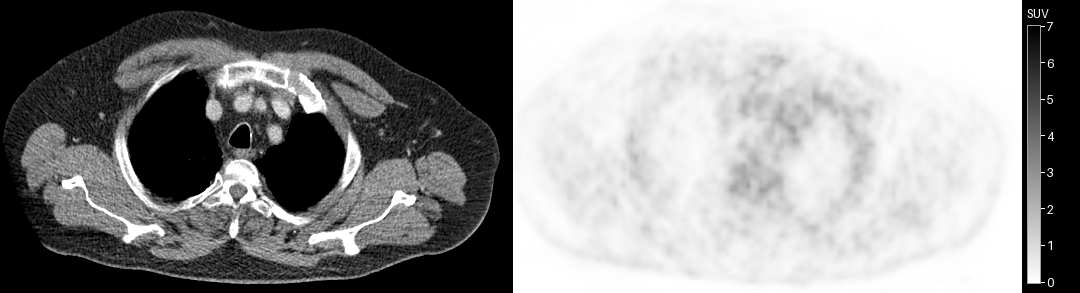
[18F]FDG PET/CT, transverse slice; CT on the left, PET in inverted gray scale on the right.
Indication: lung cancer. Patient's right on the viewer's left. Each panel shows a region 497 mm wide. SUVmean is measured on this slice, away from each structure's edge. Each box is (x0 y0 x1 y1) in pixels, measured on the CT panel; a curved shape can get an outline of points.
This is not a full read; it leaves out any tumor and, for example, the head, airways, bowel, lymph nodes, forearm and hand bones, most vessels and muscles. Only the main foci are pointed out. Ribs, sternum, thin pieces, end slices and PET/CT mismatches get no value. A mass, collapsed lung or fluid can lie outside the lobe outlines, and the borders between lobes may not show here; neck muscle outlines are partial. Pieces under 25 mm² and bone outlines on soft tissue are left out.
The slice passes through the chest.
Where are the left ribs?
At (288 70 325 113) and (341 137 359 187) and outline 259,183 261,193 276,206 291,216 307,221 293,223 274,213 271,206 258,192 256,187.
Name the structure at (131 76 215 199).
Right upper lobe, SUVmean 0.4.
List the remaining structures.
Left scapula: outline 399,190 413,196 414,201 409,205 396,204 381,219 362,227 354,236 357,252 346,252 338,239 309,241 315,233 334,232 334,228 353,227 377,218; SUVmean 0.8
Left upper lobe: (258 116 342 210); SUVmean 0.5
Sternum: (225 60 288 88)
Right scapula: outline 75,176 82,178 89,198 97,206 134,224 156,224 162,233 148,231 125,241 127,227 121,220 93,206 80,186 63,186 64,180; SUVmean 0.9
Right deep back muscles: (191 206 228 236); SUVmean 0.7
Vertebrae (parts of two levels): (226 160 257 184) and (203 182 233 207) and (241 188 270 216) and (229 217 237 236)
Right ribs: (219 67 226 84) and (146 67 181 98) and outline 118,137 125,145 126,156 143,192 155,205 165,210 146,204 134,192 118,158 and outline 218,175 221,177 221,183 215,191 190,207 174,210 177,206 182,206 186,200 209,188
Left deep back muscles: (240 209 273 239); SUVmean 0.7